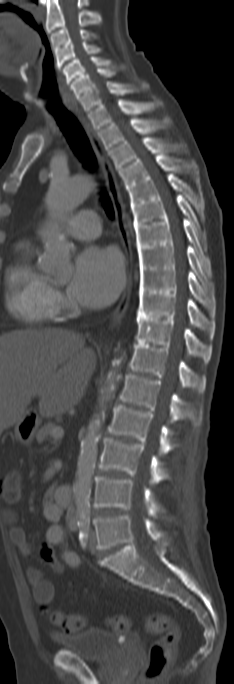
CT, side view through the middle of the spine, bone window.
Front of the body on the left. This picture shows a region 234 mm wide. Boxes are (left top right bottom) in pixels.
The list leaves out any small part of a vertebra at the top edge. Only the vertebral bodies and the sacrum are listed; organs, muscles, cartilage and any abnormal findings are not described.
C2: (46 0 64 32) (cut by the top edge). C3 at (51 30 68 45). The C4 vertebra is at (56 45 73 61). C5 at (63 61 83 77). C6: (72 75 90 94). The C7 vertebra is at (81 88 99 108). T1: (90 108 109 126). T2 at (100 126 120 145). T3 at (110 144 133 164). T4 at (120 162 144 185). T5: (129 180 156 203). T6 at (132 201 164 222). T7: (136 222 172 245). T8: (139 246 175 266). T9 at (140 273 175 287). The T10 vertebra is at (139 292 175 317). The T11 vertebra is at (137 318 172 343). T12 at (131 345 167 374). The L1 vertebra is at (122 375 159 406). L2 at (110 405 151 438). L3 at (100 439 141 471). L4 at (96 477 131 507). The L5 vertebra is at (96 516 131 548). Sacrum and coccyx at (100 543 216 674).